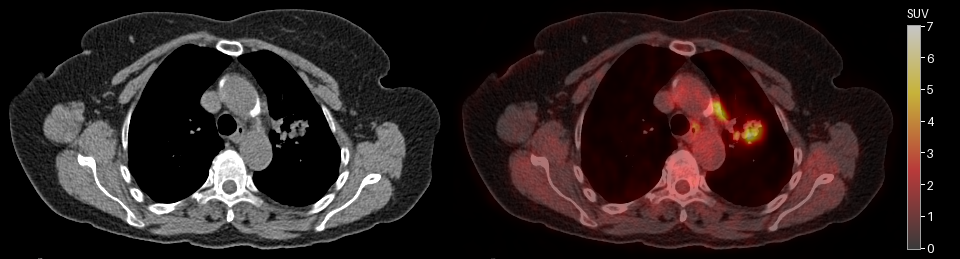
18F-FDG PET/CT, transverse slice; CT on the left, PET fused with CT on the right.
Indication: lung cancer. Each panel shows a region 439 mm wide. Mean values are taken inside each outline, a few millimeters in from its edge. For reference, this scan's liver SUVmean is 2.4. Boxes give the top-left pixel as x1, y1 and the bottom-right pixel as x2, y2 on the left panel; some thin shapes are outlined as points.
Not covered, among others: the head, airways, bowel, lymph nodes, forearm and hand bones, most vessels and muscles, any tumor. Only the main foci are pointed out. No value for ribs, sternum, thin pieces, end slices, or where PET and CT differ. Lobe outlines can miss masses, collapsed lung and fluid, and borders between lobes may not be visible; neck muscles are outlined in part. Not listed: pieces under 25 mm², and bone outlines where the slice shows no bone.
Thoracic level.
| Structure | Location | Uptake |
|---|---|---|
| left lower lobe | x1=253 y1=166 x2=328 y2=206 | SUVmean 0.5, well below the liver |
| left upper lobe | x1=239 y1=51 x2=340 y2=186 and x1=295 y1=122 x2=301 y2=128 | SUVmean 0.6 away from the focus, well below the liver |
| right upper lobe | x1=128 y1=45 x2=229 y2=202 | SUVmean 0.4, well below the liver |
| aorta | x1=221 y1=76 x2=257 y2=116 and x1=241 y1=131 x2=272 y2=170 | SUVmean 1.8, below the liver |
| left deep back muscles | x1=235 y1=203 x2=266 y2=224 | SUVmean 0.9 |
| right deep back muscles | x1=190 y1=200 x2=223 y2=222 | SUVmean 0.9 |
| left scapula | outline 372,173 379,175 379,179 364,185 349,204 334,212 325,221 323,227 317,229 327,214 350,200 357,192 362,180 | - |
| right scapula | outline 79,155 91,156 94,159 99,183 128,208 142,223 141,225 132,224 127,220 124,208 99,187 92,169 78,161 | - |
| sternum | x1=217 y1=41 x2=242 y2=55 | - |
| vertebrae (parts of two levels) | x1=221 y1=151 x2=238 y2=158 and x1=198 y1=156 x2=260 y2=206 and x1=227 y1=210 x2=232 y2=221 | SUVmean 1.8 |
| right ribs | x1=122 y1=114 x2=129 y2=149 and x1=121 y1=166 x2=129 y2=182 and x1=202 y1=170 x2=212 y2=188 and x1=132 y1=190 x2=141 y2=201 and x1=192 y1=191 x2=199 y2=198 and x1=150 y1=202 x2=181 y2=213 | - |
| left ribs | x1=322 y1=108 x2=334 y2=132 and x1=341 y1=148 x2=348 y2=164 and x1=336 y1=173 x2=346 y2=189 and x1=247 y1=176 x2=256 y2=192 and x1=309 y1=194 x2=332 y2=213 | - |
There is a focus of increased uptake at the edge of the left upper lobe (peak SUV 6.1 in this picture), at x1=288 y1=124 x2=309 y2=143. There is a focus of increased uptake in the chest, left of the midline, next to the left upper lobe and the aorta (peak SUV 5.6 in this picture), at x1=260 y1=101 x2=274 y2=120. There is a focus of increased uptake in the chest, left of the midline (peak SUV 3.7 in this picture), at x1=281 y1=132 x2=285 y2=138.